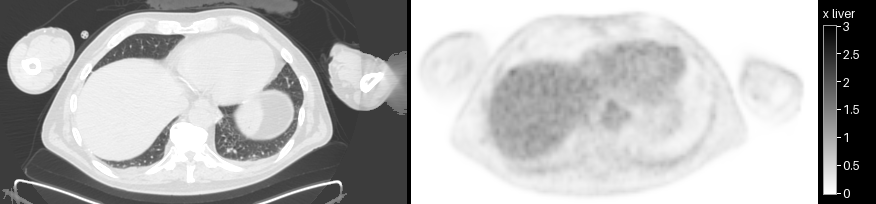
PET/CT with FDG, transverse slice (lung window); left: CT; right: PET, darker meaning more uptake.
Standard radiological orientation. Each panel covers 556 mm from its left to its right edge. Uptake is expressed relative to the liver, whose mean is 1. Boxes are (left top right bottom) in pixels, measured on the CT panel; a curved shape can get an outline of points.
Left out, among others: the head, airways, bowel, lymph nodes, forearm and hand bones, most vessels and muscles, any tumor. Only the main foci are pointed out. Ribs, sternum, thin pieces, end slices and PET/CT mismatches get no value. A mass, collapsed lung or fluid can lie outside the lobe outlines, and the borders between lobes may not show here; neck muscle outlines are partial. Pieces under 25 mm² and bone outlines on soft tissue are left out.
Level of the lung bases and upper abdomen.
[{"structure": "liver", "location": "(77 60 180 159)", "uptake": "here 1.0 times the whole liver's mean"}, {"structure": "left lower lobe", "location": "(214 95 302 163)", "uptake": "mean uptake 0.3 times the liver's"}, {"structure": "right lower lobe", "location": "outline 174,118 162,157 156,162 140,168 119,169 101,159 121,161 136,157 150,146 161,130", "uptake": "mean uptake 0.4 times the liver's"}, {"structure": "right middle lobe", "location": "(92 34 183 71)", "uptake": "mean uptake 0.2 times the liver's"}, {"structure": "left upper lobe", "location": "(266 60 302 97)", "uptake": "mean uptake 0.2 times the liver's"}, {"structure": "stomach", "location": "(240 103 260 131)"}, {"structure": "myocardium", "location": "outline 253,41 261,41 272,51 274,69 270,78 261,89 242,100 232,103 216,101 211,93 211,84 231,57", "uptake": "mean uptake 0.8 times the liver's"}, {"structure": "left ventricle", "location": "(226 47 268 91)", "uptake": "mean uptake 0.8 times the liver's"}, {"structure": "right ventricle", "location": "(178 34 250 89)", "uptake": "mean uptake 0.8 times the liver's"}, {"structure": "aorta", "location": "(188 108 214 127)", "uptake": "mean uptake 0.9 times the liver's"}, {"structure": "inferior vena cava", "location": "(164 97 187 119)", "uptake": "mean uptake 0.8 times the liver's"}, {"structure": "left deep back muscles", "location": "(194 165 229 180)", "uptake": "mean uptake 0.3 times the liver's"}, {"structure": "right deep back muscles", "location": "(153 166 186 180)", "uptake": "mean uptake 0.3 times the liver's"}, {"structure": "left humerus", "location": "(360 72 382 92)", "uptake": "mean uptake 0.2 times the liver's"}, {"structure": "right humerus", "location": "(22 58 40 74)", "uptake": "mean uptake 0.2 times the liver's"}, {"structure": "sternum", "location": "(175 23 197 32)"}, {"structure": "vertebrae (parts of two levels)", "location": "(173 124 211 167) and (169 162 174 169) and (187 165 194 181)", "uptake": "mean uptake 0.5 times the liver's"}, {"structure": "right ribs", "location": "(81 64 90 79) and (71 95 75 111) and (73 128 80 145) and outline 172,147 175,150 175,155 166,166 157,171 146,173 160,162 169,153 and (93 161 116 176)"}, {"structure": "left ribs", "location": "(282 49 291 62) and (300 77 307 90) and (299 108 304 125) and (275 140 293 161) and outline 205,145 220,159 240,169 230,170 220,165 215,165 204,153 203,148"}]